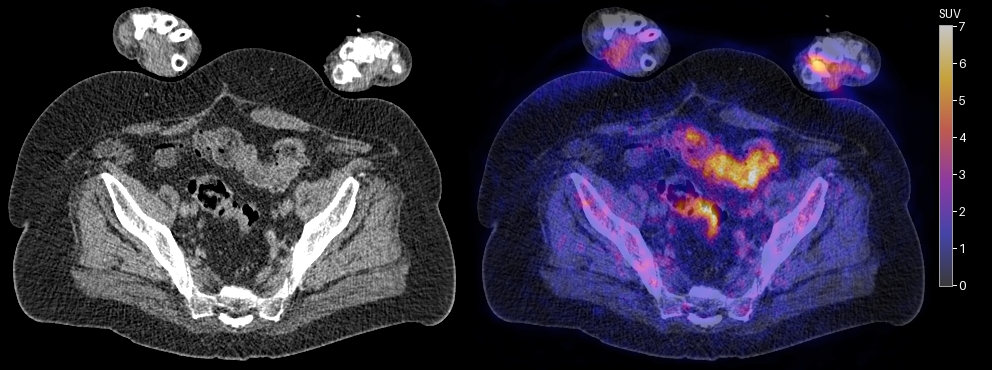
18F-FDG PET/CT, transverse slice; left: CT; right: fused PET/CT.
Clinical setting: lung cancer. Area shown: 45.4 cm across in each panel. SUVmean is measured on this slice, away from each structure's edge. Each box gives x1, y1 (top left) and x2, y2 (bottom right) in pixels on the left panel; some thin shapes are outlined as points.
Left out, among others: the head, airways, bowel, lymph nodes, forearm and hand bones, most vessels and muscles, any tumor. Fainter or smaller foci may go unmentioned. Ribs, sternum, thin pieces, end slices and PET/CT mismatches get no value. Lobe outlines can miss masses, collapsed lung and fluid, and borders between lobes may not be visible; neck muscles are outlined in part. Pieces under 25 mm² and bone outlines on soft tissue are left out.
Pelvis.
Anatomy and uptake:
Left iliac artery: x1=284 y1=197 x2=292 y2=209
Right iliac artery: x1=180 y1=202 x2=189 y2=215
Left iliac vein: x1=279 y1=204 x2=289 y2=215
Right iliac vein: x1=190 y1=204 x2=196 y2=214
Left gluteus maximus: outline 393,268 400,268 404,276 403,286 393,294 341,307 292,329 285,326 285,316 294,305 350,279; SUVmean 0.8
Right gluteus maximus: x1=74 y1=270 x2=189 y2=326; SUVmean 1.0
Left gluteus medius: x1=316 y1=188 x2=396 y2=281; SUVmean 1.2
Right gluteus medius: x1=77 y1=193 x2=158 y2=275; SUVmean 1.4
Left gluteus minimus: outline 367,182 375,182 380,189 363,223 340,246 331,247 334,236 350,223 359,191; SUVmean 1.4
Right gluteus minimus: outline 93,182 102,185 115,214 146,245 146,252 123,240 113,229 91,190; SUVmean 1.3
Left iliopsoas: x1=294 y1=161 x2=360 y2=217; SUVmean 1.5
Right iliopsoas: x1=113 y1=170 x2=176 y2=223; SUVmean 1.6
Left ilium: outline 347,178 355,179 358,184 352,214 346,226 330,239 321,254 306,268 290,294 294,250 305,224 328,206; SUVmean 2.1
Right ilium: outline 102,173 113,176 147,215 169,228 190,278 186,291 179,291 170,273 154,257 148,245 120,220; SUVmean 2.2
Sacrum: x1=185 y1=282 x2=289 y2=326; SUVmean 1.5
Focal uptake in or next to an elbow, forearm or hand, at x1=339 y1=56 x2=367 y2=71: peak SUV 6.0 in this picture.
Further areas of uptake in the abdomen or pelvis: x1=235 y1=150 x2=308 y2=188, x1=221 y1=199 x2=249 y2=235, x1=217 y1=131 x2=231 y2=142 and x1=208 y1=202 x2=220 y2=212; highest among them: peak above SUV 7, the top of the scale.